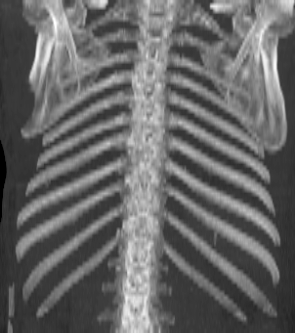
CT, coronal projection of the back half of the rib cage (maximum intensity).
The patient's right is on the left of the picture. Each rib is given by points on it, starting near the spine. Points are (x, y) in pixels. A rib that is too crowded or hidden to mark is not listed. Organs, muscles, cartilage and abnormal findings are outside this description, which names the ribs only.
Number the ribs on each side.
Right 1st rib: (130, 6) (108, 11)
Left 1st rib: (188, 9) (207, 16)
Right 2nd rib: (128, 17) (107, 22) (87, 29)
Left 2nd rib: (186, 20) (205, 26) (226, 37)
Right 3rd rib: (126, 37) (105, 40)
Left 3rd rib: (183, 39) (204, 45)
Right 4th rib: (123, 57)
Left 4th rib: (181, 61) (201, 71)
Right 5th rib: (120, 77) (99, 86) (77, 102)
Left 5th rib: (178, 80) (199, 89) (219, 101)
Right 6th rib: (119, 97) (98, 106) (78, 118)
Left 6th rib: (177, 101) (198, 111) (219, 122)
Right 7th rib: (119, 120) (98, 128) (77, 139)
Left 7th rib: (178, 120) (198, 132) (219, 144)
Right 8th rib: (118, 140) (97, 148) (75, 162)
Left 8th rib: (176, 145) (197, 156) (217, 168)
Right 9th rib: (117, 164) (95, 176) (74, 187)
Left 9th rib: (175, 168) (195, 184) (215, 195)
Right 10th rib: (115, 187) (94, 201) (72, 214)
Left 10th rib: (174, 192) (193, 208) (213, 222)
Right 11th rib: (114, 213) (91, 229) (69, 246)
Left 11th rib: (171, 218) (191, 235) (210, 254)
Right 12th rib: (111, 245) (88, 266) (66, 283)
Left 12th rib: (168, 251) (188, 269) (208, 285)